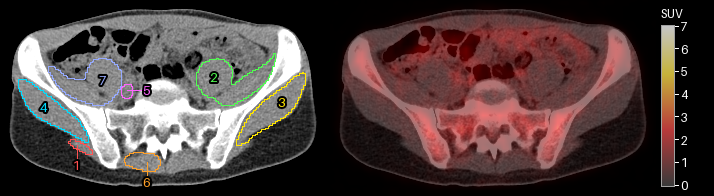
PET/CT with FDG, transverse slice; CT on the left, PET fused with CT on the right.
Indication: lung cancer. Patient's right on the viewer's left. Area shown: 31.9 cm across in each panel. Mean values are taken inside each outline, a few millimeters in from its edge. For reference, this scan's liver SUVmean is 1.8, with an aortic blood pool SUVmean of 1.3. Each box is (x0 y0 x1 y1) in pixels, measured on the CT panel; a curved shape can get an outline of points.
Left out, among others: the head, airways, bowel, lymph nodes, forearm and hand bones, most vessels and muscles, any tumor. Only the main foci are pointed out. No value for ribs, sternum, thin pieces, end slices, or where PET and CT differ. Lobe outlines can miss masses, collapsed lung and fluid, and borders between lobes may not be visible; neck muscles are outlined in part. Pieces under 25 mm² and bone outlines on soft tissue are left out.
Pelvis.
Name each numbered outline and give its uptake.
1: right gluteus maximus
2: left iliopsoas, SUVmean 0.8
3: left gluteus medius, SUVmean 0.5
4: right gluteus medius, SUVmean 0.5
5: right iliac vein
6: right deep back muscles, SUVmean 0.6
7: right iliopsoas, SUVmean 0.8
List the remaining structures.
Left iliac artery: (189 75 195 80)
Right iliac artery: (124 73 134 83)
Left iliac vein: (187 79 201 98)
Left deep back muscles: (169 150 201 171); SUVmean 0.5
Left gluteus maximus: (235 147 243 152)
Left ilium: outline 279,27 294,35 300,68 243,116 223,165 212,168 207,160 207,147 218,132 221,113 245,104 269,80 278,55; SUVmean 1.7
Right ilium: outline 28,35 37,39 44,68 55,85 73,101 103,110 104,126 117,144 120,156 115,168 109,168 99,160 81,118 57,95 22,74 18,52; SUVmean 1.7
Sacrum: (105 98 220 158); SUVmean 1.8
Vertebra: (147 81 174 88)